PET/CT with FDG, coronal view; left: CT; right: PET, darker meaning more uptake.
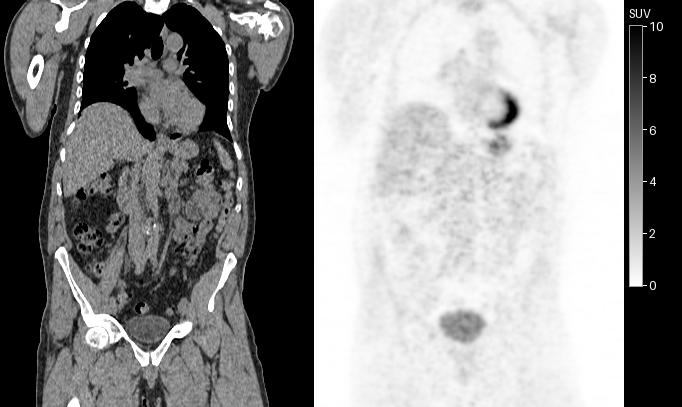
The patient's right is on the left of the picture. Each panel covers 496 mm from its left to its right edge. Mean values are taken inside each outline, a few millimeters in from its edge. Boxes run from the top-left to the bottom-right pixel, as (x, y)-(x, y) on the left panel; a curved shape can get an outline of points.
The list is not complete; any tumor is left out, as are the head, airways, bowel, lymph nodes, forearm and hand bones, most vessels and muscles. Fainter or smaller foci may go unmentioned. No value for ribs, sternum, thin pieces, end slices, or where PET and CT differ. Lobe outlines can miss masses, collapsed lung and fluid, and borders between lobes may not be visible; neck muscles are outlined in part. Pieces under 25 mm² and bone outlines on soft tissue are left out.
The plane lies in the middle of the trunk.
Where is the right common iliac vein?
At (131, 255)-(139, 262).
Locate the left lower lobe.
Outline (202, 124) (204, 128) (209, 129) (228, 129) (230, 140) (228, 140) (225, 136) (217, 132) (216, 130) (200, 130) and (171, 135)-(178, 138).
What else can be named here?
Left iliopsoas: (187, 261)-(222, 355); SUVmean about 0.7
Right femur: (85, 326)-(107, 348) and (67, 396)-(79, 406); SUVmean about 0.6
Right scapula: outline (81, 2) (84, 2) (81, 8) (71, 11) (67, 27) (62, 31) (57, 31) (56, 23) (61, 18) (62, 6) (72, 8) and (49, 0)-(59, 3); SUVmean about 1.1
Left gluteus minimus: (227, 274)-(231, 282)
Urinary bladder: (126, 315)-(169, 342); peak SUV 5.5 in this picture
Right iliopsoas: (70, 249)-(121, 312) and (76, 347)-(94, 370); SUVmean about 0.8
Right hip bone: outline (61, 246) (67, 253) (70, 275) (92, 312) (95, 315) (105, 313) (113, 317) (123, 328) (127, 337) (139, 349) (148, 354) (146, 365) (141, 365) (131, 343) (126, 338) (119, 338) (114, 342) (110, 342) (110, 339) (100, 329) (84, 322) (81, 306) (72, 292) (61, 264) (54, 256) (56, 249); SUVmean about 1.1
Aorta: (145, 159)-(159, 218) and (166, 36)-(182, 50) and (147, 227)-(158, 250); SUVmean about 1.6
Right gluteus medius: (49, 266)-(62, 327); SUVmean about 0.9
Pancreas: (170, 159)-(187, 172); SUVmean about 1.5
Left upper lobe: (162, 4)-(228, 128); SUVmean about 0.4
Left scapula: (230, 11)-(258, 27) and (264, 2)-(278, 12); SUVmean about 1.1
Left humerus: (256, 11)-(282, 38); SUVmean about 0.6
Right middle lobe: (82, 73)-(134, 102); SUVmean about 0.3
Right iliac vein: (110, 302)-(116, 314)
Right iliac artery: (134, 251)-(149, 273); SUVmean about 1.2
Pulmonary artery: (128, 64)-(161, 78) and (164, 60)-(175, 72); SUVmean about 1.2
Inferior vena cava: (129, 139)-(144, 252) and (142, 114)-(158, 125); SUVmean about 1.3
Left atrium: (146, 81)-(183, 119); SUVmean about 1.7
Right ribs: (96, 13)-(105, 25) and (84, 38)-(89, 48) and (80, 56)-(83, 68) and (77, 73)-(81, 82) and (77, 88)-(81, 97) and (74, 101)-(79, 113) and (68, 122)-(73, 134) and (61, 150)-(64, 160) and (57, 184)-(60, 194)
Left ribs: (187, 0)-(191, 1) and (213, 26)-(221, 35) and (225, 45)-(230, 55) and (228, 64)-(231, 76) and (229, 83)-(233, 93) and (228, 101)-(231, 110) and (227, 116)-(231, 130) and (234, 143)-(240, 158) and (237, 178)-(240, 188) and (236, 204)-(239, 209)
Myocardium: outline (185, 94) (191, 94) (203, 103) (205, 115) (198, 127) (187, 132) (180, 132) (171, 127) (170, 120) (178, 124) (186, 124) (192, 121) (197, 112) (192, 101) (184, 97); SUVmean about 7.5
Left ventricle: (171, 98)-(196, 123); SUVmean about 2.7
Vertebra: (145, 0)-(169, 12); SUVmean about 2.2
Right gluteus minimus: (62, 274)-(75, 327); SUVmean about 0.8
Liver: (63, 103)-(141, 196) and (142, 141)-(150, 153); SUVmean about 1.9
Left common iliac artery: (149, 249)-(156, 265)
Left ilium: outline (228, 253) (234, 255) (235, 265) (231, 268) (224, 284) (215, 291) (212, 308) (209, 310) (208, 302) (222, 278) (223, 264); SUVmean about 1.2
Left external iliac vein: (178, 302)-(186, 314)
Spleen: (214, 141)-(231, 170) and (230, 173)-(233, 175); SUVmean about 1.3
Right external iliac artery: (110, 296)-(114, 303)
Left iliac artery: (180, 296)-(187, 303)
Left hip bone: outline (182, 323) (191, 323) (189, 331) (182, 337) (171, 338) (158, 365) (153, 365) (151, 359) (152, 351) (159, 346) (173, 326); SUVmean about 1.2
Stomach: (166, 141)-(198, 158); SUVmean about 3.5
Right atrium: (139, 99)-(158, 119); SUVmean about 1.4
Right humerus: (27, 54)-(42, 89); SUVmean about 0.6
Right upper lobe: (84, 2)-(163, 76); SUVmean about 0.3
Right lower lobe: outline (112, 92) (120, 96) (135, 94) (136, 108) (142, 116) (142, 121) (152, 129) (153, 140) (143, 136) (132, 114) (119, 104) (108, 100) (98, 100) (87, 104) (80, 110) (82, 103) (86, 103) (102, 94) (111, 94); SUVmean about 0.5